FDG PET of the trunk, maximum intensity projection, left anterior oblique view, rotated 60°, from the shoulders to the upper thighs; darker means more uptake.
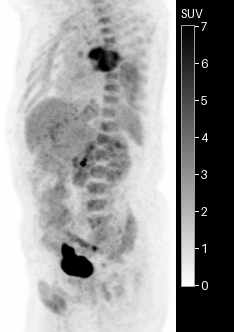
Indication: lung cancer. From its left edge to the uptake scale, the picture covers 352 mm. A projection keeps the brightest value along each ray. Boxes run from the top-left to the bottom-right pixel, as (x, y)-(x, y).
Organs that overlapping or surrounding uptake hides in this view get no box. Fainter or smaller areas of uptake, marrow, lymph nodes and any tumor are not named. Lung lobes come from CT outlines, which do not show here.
The liver is at (22, 97)-(104, 186), projected value about SUV 2.8. Spleen (103, 98)-(144, 146): projected value about SUV 2.5. Left kidney (97, 133)-(133, 188): peak SUV 5.4 in this picture. Right kidney, (61, 136)-(103, 194), peak over SUV 7, where the scale ends. Urinary bladder (58, 242)-(96, 281): peak over SUV 7, where the scale ends.
Increased uptake in the left lung field, in or next to the left upper lobe covers (86, 44)-(124, 72) (peak over SUV 7, where the scale ends). Increased uptake over the left lower lobe covers (119, 63)-(137, 91) (peak SUV 4.4 in this picture).
Further areas of uptake project over the abdomen or pelvis at (74, 238)-(89, 248) and (90, 244)-(99, 252); highest among them: peak SUV 6.8 in this picture.